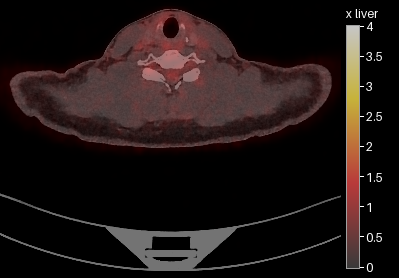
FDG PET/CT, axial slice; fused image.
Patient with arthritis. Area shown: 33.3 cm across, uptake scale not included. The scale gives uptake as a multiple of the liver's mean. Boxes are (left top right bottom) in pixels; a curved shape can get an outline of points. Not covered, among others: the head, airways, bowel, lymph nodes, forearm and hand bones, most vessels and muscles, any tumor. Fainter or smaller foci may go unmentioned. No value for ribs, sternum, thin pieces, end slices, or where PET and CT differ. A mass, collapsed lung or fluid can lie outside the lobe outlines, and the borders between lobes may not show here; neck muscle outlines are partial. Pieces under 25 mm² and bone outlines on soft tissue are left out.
Lower neck.
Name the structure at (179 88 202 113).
Left deep back muscles (part), mean uptake 0.3 times the liver's.
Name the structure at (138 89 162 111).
Right deep back muscles (part), mean uptake 0.3 times the liver's.
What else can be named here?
Right thyroid lobe: (147 30 153 42)
Cervical vertebrae (parts of two levels): (157 50 184 69) and (147 57 152 62) and (142 70 176 90) and (179 70 201 82)
Left thyroid lobe: (188 31 196 44)